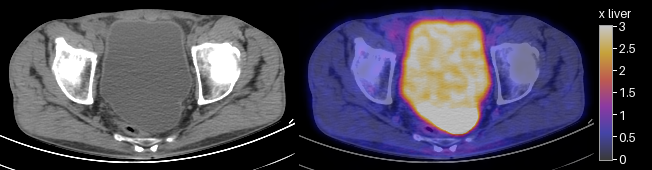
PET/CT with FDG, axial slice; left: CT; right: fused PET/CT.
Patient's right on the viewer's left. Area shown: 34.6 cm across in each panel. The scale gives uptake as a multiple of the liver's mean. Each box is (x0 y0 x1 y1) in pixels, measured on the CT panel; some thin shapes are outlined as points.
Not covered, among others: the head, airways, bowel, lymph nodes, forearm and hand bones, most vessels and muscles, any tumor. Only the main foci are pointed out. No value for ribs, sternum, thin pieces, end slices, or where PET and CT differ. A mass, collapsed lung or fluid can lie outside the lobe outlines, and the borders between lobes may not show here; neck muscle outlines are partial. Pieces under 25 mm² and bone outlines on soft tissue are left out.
The slice passes through the pelvis.
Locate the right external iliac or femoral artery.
At (86 33 94 40).
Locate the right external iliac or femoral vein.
At (93 40 101 51).
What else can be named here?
Right gluteus minimus: outline 37,42 42,45 46,64 61,95 47,87 34,67 33,54; mean uptake 0.4 times the liver's
Sacrum: outline 115,135 121,137 123,135 129,139 173,139 158,144 154,150 151,149 150,145 144,145 138,151 131,141 116,139
Left gluteus minimus: (237 39 258 89); mean uptake 0.3 times the liver's
Right iliopsoas: (48 24 90 49); mean uptake 0.4 times the liver's
Right ilium and acetabulum: (53 38 96 104); mean uptake 0.6 times the liver's
Left femur: (211 54 236 76)
Urinary bladder: (102 21 190 133); peak over 3 x liver, where the scale ends
Left gluteus medius: (249 42 276 96); mean uptake 0.3 times the liver's
Left external iliac or femoral vein: (187 34 196 46)
Right gluteus medius: (11 44 44 102); mean uptake 0.4 times the liver's
Right gluteus maximus: (16 92 118 147); mean uptake 0.4 times the liver's
Left gluteus maximus: outline 274,89 278,90 281,97 280,111 274,118 192,143 181,141 187,131 224,109; mean uptake 0.4 times the liver's
Left external iliac or femoral artery: (195 27 203 34)
Left iliopsoas: (200 19 236 41); mean uptake 0.4 times the liver's
Left ilium and acetabulum: (192 43 239 104); mean uptake 0.4 times the liver's